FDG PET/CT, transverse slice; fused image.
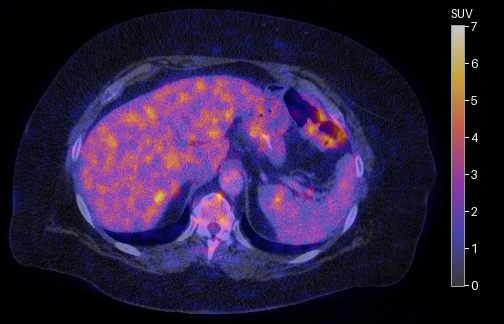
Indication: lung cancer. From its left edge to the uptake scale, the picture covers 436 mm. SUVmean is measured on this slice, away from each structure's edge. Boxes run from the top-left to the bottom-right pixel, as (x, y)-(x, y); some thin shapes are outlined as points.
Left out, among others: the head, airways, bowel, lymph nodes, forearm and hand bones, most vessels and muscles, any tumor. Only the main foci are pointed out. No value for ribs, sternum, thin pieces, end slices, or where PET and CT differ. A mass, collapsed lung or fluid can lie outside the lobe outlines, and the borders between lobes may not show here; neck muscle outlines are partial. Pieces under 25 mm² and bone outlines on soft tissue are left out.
Level of the lung bases and upper abdomen.
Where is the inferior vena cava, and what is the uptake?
At (187, 163)-(204, 178); SUVmean 2.0.
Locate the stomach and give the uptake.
At (242, 88)-(289, 165); SUVmean 2.8; within 1 cm of its outline or inside it: peak SUV 4.9 in this picture.
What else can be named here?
Spleen: (257, 154)-(353, 242); SUVmean 2.4
Liver: (79, 76)-(261, 230); SUVmean 3.2
Right ribs: (103, 88)-(110, 96) and (73, 137)-(81, 159) and (77, 196)-(95, 227) and (178, 217)-(196, 240) and (116, 243)-(141, 255)
Right lower lobe: outline (187, 208) (186, 224) (166, 241) (126, 242) (110, 235) (162, 230) (173, 225)
Left lower lobe: outline (242, 216) (246, 217) (250, 229) (262, 239) (291, 247) (309, 246) (282, 252) (262, 249) (256, 246) (243, 230)
Aorta: (219, 170)-(242, 195); SUVmean 2.7
Portal and splenic vein: outline (283, 176) (292, 177) (300, 185) (319, 195) (313, 196) (305, 193) (304, 198) (300, 199) (297, 191) (282, 181) and (176, 119)-(189, 141)
Left deep back muscles: (214, 245)-(262, 276); SUVmean 0.9
Right deep back muscles: (151, 240)-(206, 270); SUVmean 1.1
Vertebrae (parts of two levels): (194, 193)-(233, 238) and (207, 240)-(218, 258); SUVmean 3.3
Left ribs: (339, 113)-(343, 121) and (356, 156)-(363, 176) and (342, 206)-(356, 233) and (232, 222)-(250, 246) and (288, 251)-(318, 262)